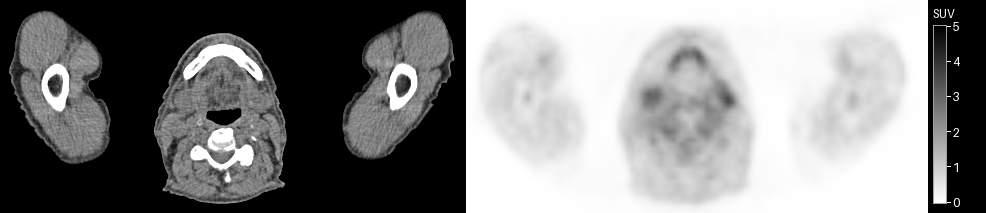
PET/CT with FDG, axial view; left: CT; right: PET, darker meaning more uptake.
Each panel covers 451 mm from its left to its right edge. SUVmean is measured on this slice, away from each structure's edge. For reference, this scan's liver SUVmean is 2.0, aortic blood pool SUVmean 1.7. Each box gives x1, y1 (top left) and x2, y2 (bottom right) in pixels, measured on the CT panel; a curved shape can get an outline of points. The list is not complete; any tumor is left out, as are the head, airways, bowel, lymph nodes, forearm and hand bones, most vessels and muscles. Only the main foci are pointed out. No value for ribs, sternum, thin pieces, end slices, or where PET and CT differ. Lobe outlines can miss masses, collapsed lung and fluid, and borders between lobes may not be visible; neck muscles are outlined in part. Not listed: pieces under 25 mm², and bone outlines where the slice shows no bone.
Level of the middle cervical spine.
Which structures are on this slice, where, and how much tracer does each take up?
| Structure | Location | Uptake |
|---|---|---|
| left humerus | x1=387 y1=63 x2=416 y2=109 | SUVmean about 0.8 |
| right humerus | x1=42 y1=63 x2=68 y2=110 | SUVmean about 0.8 |
| cervical vertebrae (parts of two levels) | x1=211 y1=128 x2=232 y2=141 and x1=208 y1=139 x2=215 y2=149 and outline 196,145 203,148 219,165 226,164 236,150 249,145 252,148 252,160 249,164 236,160 219,169 206,156 191,158 191,150 and x1=225 y1=173 x2=229 y2=181 | - |
There is a focus of increased uptake at the level of the middle of the neck, left of the midline, in front of the spine (peak SUV 3.5 in this picture), at x1=254 y1=90 x2=267 y2=106. A focus of increased uptake lies at the level of the middle of the neck, over 4 cm in front of the spine, near the midline, at x1=226 y1=51 x2=236 y2=61; peak SUV 3.3 in this picture. A focus of increased uptake lies at the level of the middle of the neck, right of the midline, in front of the spine, at x1=180 y1=90 x2=193 y2=102; peak SUV 3.1 in this picture. There is a focus of increased uptake at the level of the middle of the neck, over 4 cm in front of the spine, near the midline (peak SUV 3.0 in this picture), at x1=208 y1=55 x2=215 y2=62.